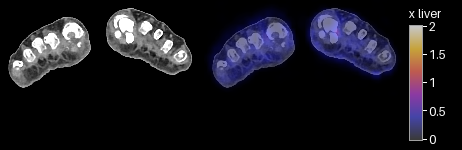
PET/CT with FDG, axial slice; CT on the left, PET fused with CT on the right.
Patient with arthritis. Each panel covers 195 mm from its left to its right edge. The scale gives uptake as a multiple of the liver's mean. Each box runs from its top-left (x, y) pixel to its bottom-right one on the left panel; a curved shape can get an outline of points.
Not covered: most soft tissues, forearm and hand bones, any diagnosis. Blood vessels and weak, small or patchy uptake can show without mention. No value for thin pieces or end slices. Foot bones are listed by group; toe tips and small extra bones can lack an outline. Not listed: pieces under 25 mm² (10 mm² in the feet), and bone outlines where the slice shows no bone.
The slice passes through the ankles or feet.
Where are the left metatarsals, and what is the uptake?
At (113, 14) to (135, 42) and (139, 22) to (152, 33) and (176, 49) to (186, 61) and (164, 40) to (172, 51) and (155, 29) to (163, 39); about 0.2 x liver.
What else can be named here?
Right metatarsals: (62, 23) to (81, 50) and (33, 32) to (60, 51) and (24, 48) to (32, 61) and (13, 62) to (21, 71); about 0.2 x liver